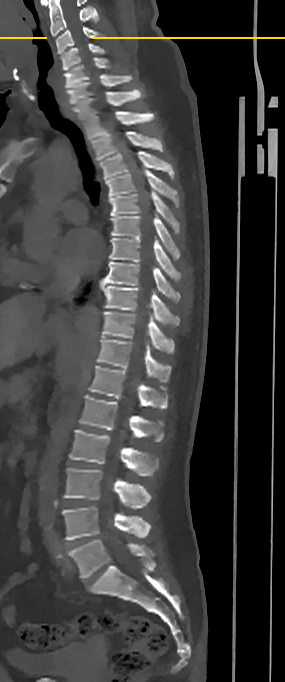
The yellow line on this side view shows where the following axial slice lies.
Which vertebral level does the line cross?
The line runs through the body of C3.
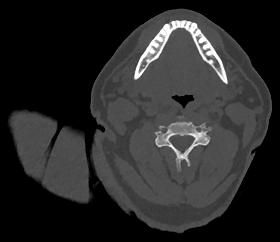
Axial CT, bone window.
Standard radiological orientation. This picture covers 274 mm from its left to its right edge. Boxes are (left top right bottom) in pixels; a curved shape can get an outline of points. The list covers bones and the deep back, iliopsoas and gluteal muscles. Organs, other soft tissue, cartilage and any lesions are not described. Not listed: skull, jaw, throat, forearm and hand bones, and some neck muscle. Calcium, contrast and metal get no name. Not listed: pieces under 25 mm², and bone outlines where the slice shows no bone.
Structures:
C3 vertebra: (152 121 210 152) and (202 125 211 132)